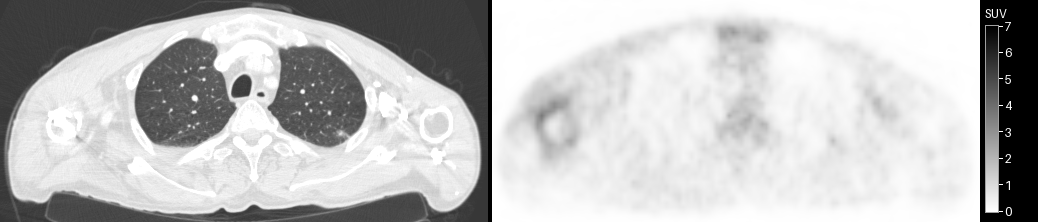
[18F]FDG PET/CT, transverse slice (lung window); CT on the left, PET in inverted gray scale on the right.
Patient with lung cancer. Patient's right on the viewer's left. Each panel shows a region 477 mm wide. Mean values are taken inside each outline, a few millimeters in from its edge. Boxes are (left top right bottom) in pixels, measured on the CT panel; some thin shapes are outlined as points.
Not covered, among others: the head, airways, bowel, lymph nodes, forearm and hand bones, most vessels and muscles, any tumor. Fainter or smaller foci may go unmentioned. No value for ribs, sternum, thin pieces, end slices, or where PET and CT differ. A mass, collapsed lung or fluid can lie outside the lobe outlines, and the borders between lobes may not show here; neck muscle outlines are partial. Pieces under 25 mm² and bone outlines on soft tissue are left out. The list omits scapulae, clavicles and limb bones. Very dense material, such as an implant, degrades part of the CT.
Thoracic level.
The left upper lobe is at (269 47 366 146), SUVmean 0.3. Right upper lobe (135 38 235 148): SUVmean 0.4. Left deep back muscles, (259 152 295 180), SUVmean 0.5. The right deep back muscles are at (213 153 248 184), SUVmean 0.6. Sternum at (220 14 283 43). The vertebrae (parts of two levels) are at (233 101 271 131) and (259 135 269 141) and (235 136 244 143) and outline 270,138 271,141 258,156 255,165 257,178 252,180 249,159 233,141 254,147 and (275 142 291 155) and (215 149 231 158), SUVmean 1.6. Right ribs at (164 32 186 48) and (127 64 141 89) and (132 121 154 154) and outline 227,128 229,134 214,148 211,157 196,155 184,160 199,145 220,137. Left ribs: (296 32 306 46) and (327 42 351 63) and (366 90 374 109) and outline 273,120 277,124 276,130 279,133 301,142 316,155 305,151 295,152 282,137 270,130 and (346 129 366 151).
Focal uptake at the level of the chest, 19 cm right of the midline, at (44 100 73 127): peak SUV 3.6 in this picture.